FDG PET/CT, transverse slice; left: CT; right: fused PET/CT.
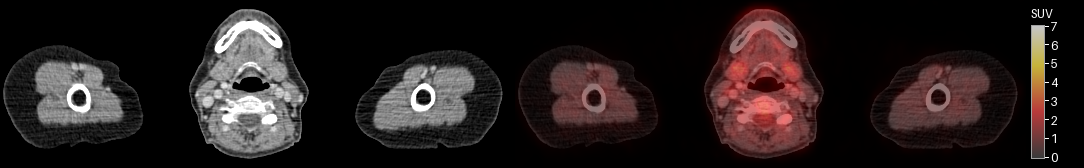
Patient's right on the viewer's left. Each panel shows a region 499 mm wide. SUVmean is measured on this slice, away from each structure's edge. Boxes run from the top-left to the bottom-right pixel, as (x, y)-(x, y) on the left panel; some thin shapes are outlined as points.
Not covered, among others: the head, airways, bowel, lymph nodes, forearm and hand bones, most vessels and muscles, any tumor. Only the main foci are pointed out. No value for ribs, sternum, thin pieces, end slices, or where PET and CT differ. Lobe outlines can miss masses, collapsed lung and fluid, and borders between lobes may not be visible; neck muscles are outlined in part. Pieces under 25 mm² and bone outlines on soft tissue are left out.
Level of the middle cervical spine.
Anatomy and uptake:
- Left deep back muscles (part): (257, 131)-(270, 142)
- Right deep back muscles (part): (226, 134)-(236, 140)
- Left humerus: (411, 84)-(434, 111); SUVmean 0.5
- Right humerus: (67, 84)-(90, 112); SUVmean 0.5
- Cervical vertebrae (parts of two levels): (221, 95)-(274, 113) and (223, 114)-(233, 122) and (263, 114)-(276, 122); SUVmean 2.5